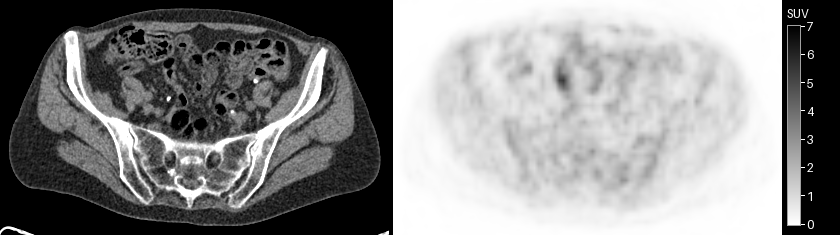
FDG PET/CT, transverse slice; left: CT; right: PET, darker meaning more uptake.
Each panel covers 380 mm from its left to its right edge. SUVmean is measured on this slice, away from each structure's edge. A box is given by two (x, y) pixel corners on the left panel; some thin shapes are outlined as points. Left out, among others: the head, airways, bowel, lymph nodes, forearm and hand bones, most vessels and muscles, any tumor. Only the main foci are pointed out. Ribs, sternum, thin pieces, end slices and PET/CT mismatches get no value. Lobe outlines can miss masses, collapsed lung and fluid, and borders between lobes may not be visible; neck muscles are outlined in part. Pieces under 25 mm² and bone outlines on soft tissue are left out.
Pelvis.
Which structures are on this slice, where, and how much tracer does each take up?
[{"structure": "left iliac artery", "location": "(246, 100)-(254, 110)"}, {"structure": "right iliac artery", "location": "(144, 91)-(152, 99)"}, {"structure": "left iliac vein", "location": "(235, 111)-(248, 124)"}, {"structure": "right iliac vein", "location": "(143, 103)-(154, 113)"}, {"structure": "left deep back muscles", "location": "(196, 199)-(219, 210)"}, {"structure": "right deep back muscles", "location": "(158, 192)-(183, 207)", "uptake": "SUVmean 0.7"}, {"structure": "left gluteus maximus", "location": "outline (318, 146) (331, 149) (331, 161) (325, 167) (304, 174) (265, 198) (256, 198) (284, 163)", "uptake": "SUVmean 0.8"}, {"structure": "right gluteus maximus", "location": "outline (61, 140) (80, 143) (105, 160) (128, 191) (128, 196) (119, 194) (95, 174) (59, 156) (56, 143)", "uptake": "SUVmean 0.9"}, {"structure": "left gluteus medius", "location": "outline (343, 75) (348, 80) (351, 94) (348, 131) (332, 139) (307, 142) (272, 167) (270, 160) (281, 140) (312, 122) (333, 104)", "uptake": "SUVmean 1.0"}, {"structure": "right gluteus medius", "location": "outline (47, 77) (51, 78) (70, 108) (108, 135) (115, 149) (114, 161) (109, 161) (72, 131) (53, 130) (41, 121) (39, 88)", "uptake": "SUVmean 1.0"}, {"structure": "left gluteus minimus", "location": "outline (327, 60) (336, 65) (331, 99) (319, 113) (289, 130) (289, 126) (317, 102)", "uptake": "SUVmean 0.8"}, {"structure": "right gluteus minimus", "location": "outline (61, 54) (66, 82) (83, 110) (72, 104) (59, 88) (56, 65)"}, {"structure": "left iliacus", "location": "outline (310, 54) (314, 54) (314, 59) (299, 101) (285, 116) (269, 121) (267, 112) (286, 89) (297, 84)", "uptake": "SUVmean 1.3"}, {"structure": "left psoas", "location": "(252, 82)-(274, 107)", "uptake": "SUVmean 1.3"}, {"structure": "right iliacus", "location": "outline (83, 71) (96, 89) (108, 94) (125, 112) (123, 116) (104, 113) (90, 101) (81, 76)", "uptake": "SUVmean 0.9"}, {"structure": "right psoas", "location": "(121, 78)-(143, 107)", "uptake": "SUVmean 1.1"}, {"structure": "left ilium", "location": "outline (322, 48) (327, 48) (327, 52) (322, 64) (318, 100) (281, 131) (267, 162) (263, 182) (243, 204) (233, 207) (228, 202) (250, 172) (251, 148) (256, 143) (257, 133) (296, 106) (314, 59)", "uptake": "SUVmean 1.7"}, {"structure": "right ilium", "location": "outline (67, 31) (77, 34) (81, 83) (89, 100) (102, 113) (127, 124) (132, 139) (130, 153) (138, 175) (152, 197) (147, 204) (122, 181) (115, 142) (107, 127) (68, 86) (64, 41)", "uptake": "SUVmean 1.7"}, {"structure": "sacrum", "location": "(130, 127)-(255, 207)", "uptake": "SUVmean 1.7"}]
Further areas of uptake in the abdomen or pelvis: (165, 73)-(173, 87); peak SUV 5.4 in this picture.